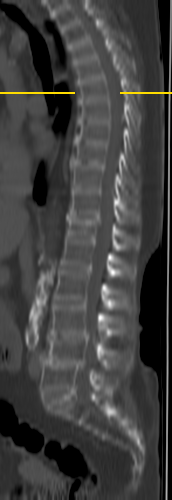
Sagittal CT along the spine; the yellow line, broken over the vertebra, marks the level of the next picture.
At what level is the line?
The line runs through the body of T6.
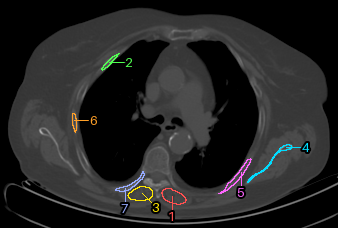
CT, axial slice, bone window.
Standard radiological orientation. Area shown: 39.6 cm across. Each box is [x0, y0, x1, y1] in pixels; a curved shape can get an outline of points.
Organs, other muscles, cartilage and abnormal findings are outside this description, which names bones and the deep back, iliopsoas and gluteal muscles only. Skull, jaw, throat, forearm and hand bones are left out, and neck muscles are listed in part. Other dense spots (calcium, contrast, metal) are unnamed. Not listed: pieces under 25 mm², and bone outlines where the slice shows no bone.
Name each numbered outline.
1: left deep back muscles
2: right 3rd rib
3: right deep back muscles
4: left scapula
5: left 6th rib
6: right 5th rib
7: right 7th rib
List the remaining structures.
T6 vertebra: [144, 147, 168, 173] and [143, 180, 168, 191]
Part of T7: [145, 178, 151, 181]
Left 3rd rib: [230, 48, 242, 66]
Left 4th rib: [251, 81, 260, 96]
Left 5th rib: [259, 110, 264, 134]
Left 7th rib: [169, 175, 177, 188]
Right 4th rib: [76, 86, 86, 100]
Right 6th rib: [77, 150, 90, 174]
Sternum: [169, 29, 194, 39]
Right scapula: [39, 127, 76, 172]